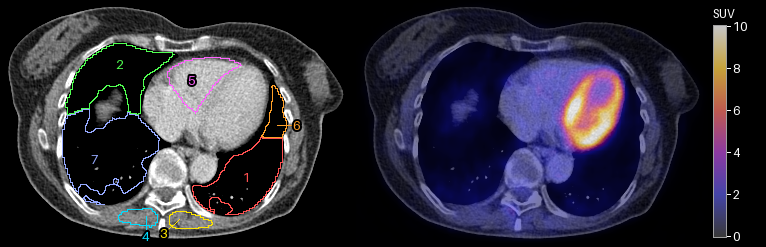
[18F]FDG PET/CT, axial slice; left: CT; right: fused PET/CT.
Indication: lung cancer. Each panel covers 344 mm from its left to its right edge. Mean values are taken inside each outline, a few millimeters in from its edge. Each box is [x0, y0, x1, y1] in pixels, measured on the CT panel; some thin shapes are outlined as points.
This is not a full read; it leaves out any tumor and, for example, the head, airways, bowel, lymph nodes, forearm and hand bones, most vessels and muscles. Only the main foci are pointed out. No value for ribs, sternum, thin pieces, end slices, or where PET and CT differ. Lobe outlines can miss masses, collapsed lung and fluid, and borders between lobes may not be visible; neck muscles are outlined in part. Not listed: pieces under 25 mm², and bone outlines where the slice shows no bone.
The slice passes through the chest.
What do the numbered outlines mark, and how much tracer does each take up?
1: left lower lobe, SUVmean about 0.8
2: right middle lobe, SUVmean about 0.6
3: left deep back muscles, SUVmean about 1.3
4: right deep back muscles, SUVmean about 1.3
5: right ventricle, SUVmean about 1.9
6: left upper lobe
7: right lower lobe, SUVmean about 0.7
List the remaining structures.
Liver: [99, 105, 112, 111]
Myocardium: outline 242,65 257,66 265,75 268,83 265,113 246,141 234,147 222,147 213,137 229,137 250,121 261,97 259,75 246,70 233,77 209,114 205,128 198,122 198,109 213,86; SUVmean about 6.4
Right atrium: [141, 80, 195, 139]; SUVmean about 1.6
Left ventricle: [206, 71, 260, 136]; SUVmean about 5.5
Aorta: [190, 154, 217, 182]; SUVmean about 1.9
Inferior vena cava: [167, 134, 180, 141]
Right scapula: [38, 131, 48, 147]
Sternum: [158, 37, 195, 50]
Vertebrae (parts of three levels): [164, 149, 185, 170] and [149, 162, 180, 187] and [173, 192, 183, 199] and [146, 197, 185, 214] and [159, 219, 163, 230]
Right ribs: [84, 42, 108, 57] and [65, 72, 74, 87] and [58, 94, 66, 107] and [59, 112, 66, 125] and [58, 137, 61, 157] and [65, 183, 98, 213]
Left ribs: [266, 60, 277, 74] and [281, 88, 289, 102] and [284, 109, 292, 122] and [284, 134, 288, 151] and [259, 182, 278, 208] and [185, 187, 211, 216]